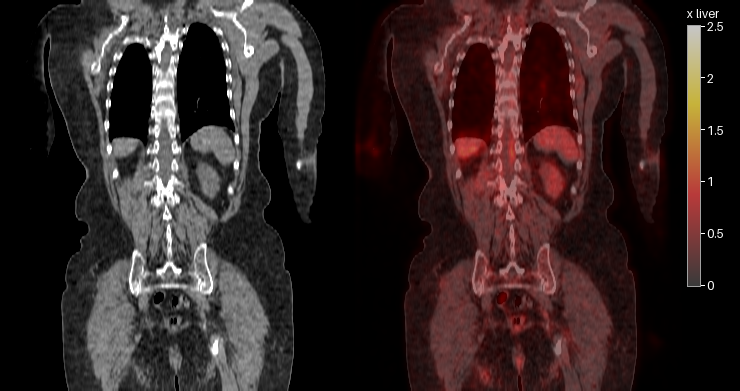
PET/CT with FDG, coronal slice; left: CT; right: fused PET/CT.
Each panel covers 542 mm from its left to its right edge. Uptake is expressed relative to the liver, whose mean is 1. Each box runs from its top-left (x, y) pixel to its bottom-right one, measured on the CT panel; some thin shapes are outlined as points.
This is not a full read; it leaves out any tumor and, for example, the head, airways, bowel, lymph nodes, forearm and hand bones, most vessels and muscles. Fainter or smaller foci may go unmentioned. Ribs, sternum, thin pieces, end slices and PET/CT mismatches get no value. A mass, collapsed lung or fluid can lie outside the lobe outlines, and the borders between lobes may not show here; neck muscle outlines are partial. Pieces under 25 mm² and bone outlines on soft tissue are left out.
The plane lies in the back part of the trunk.
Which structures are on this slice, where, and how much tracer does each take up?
| Structure | Location | Uptake |
|---|---|---|
| left kidney | (196, 160) to (219, 199) | - |
| liver | (113, 138) to (137, 155) | here 0.9 times the whole liver's mean |
| left lower lobe | (177, 25) to (233, 140) | mean uptake 0.3 times the liver's |
| right lower lobe | (108, 44) to (151, 140) | mean uptake 0.3 times the liver's |
| spleen | (190, 125) to (234, 165) | mean uptake 0.7 times the liver's |
| left deep back muscles | (173, 200) to (207, 265) and (169, 3) to (184, 30) | mean uptake 0.3 times the liver's |
| right deep back muscles | (125, 197) to (164, 268) and (146, 16) to (162, 40) | mean uptake 0.3 times the liver's |
| left gluteus maximus | (220, 263) to (266, 390) | mean uptake 0.3 times the liver's |
| right gluteus maximus | (88, 260) to (133, 390) | mean uptake 0.3 times the liver's |
| left gluteus medius | (208, 250) to (219, 274) | - |
| left ilium | (194, 244) to (212, 293) | mean uptake 0.5 times the liver's |
| left ischium | (211, 338) to (218, 356) | - |
| right ilium | (130, 250) to (143, 293) | mean uptake 0.4 times the liver's |
| sacrum | (139, 263) to (199, 293) | mean uptake 0.4 times the liver's |
| left scapula | outline (246, 0) (251, 0) (250, 5) (248, 8) (243, 9) (241, 15) (236, 16) (236, 21) (239, 25) (244, 25) (246, 46) (252, 47) (252, 55) (248, 55) (247, 58) (244, 52) (244, 31) (239, 30) (231, 18) (216, 18) (215, 15) (215, 13) (237, 13) | - |
| right scapula | outline (122, 19) (126, 19) (123, 30) (116, 33) (115, 37) (111, 37) (107, 46) (104, 47) (103, 55) (99, 59) (99, 71) (97, 74) (94, 74) (92, 71) (93, 63) (96, 63) (97, 59) (100, 58) (103, 44) (109, 37) (109, 34) (113, 34) (115, 28) (120, 27) | - |
| vertebrae (parts of 17 levels) | (164, 16) to (166, 21) and (164, 25) to (168, 33) and (160, 28) to (181, 43) and (149, 41) to (163, 52) and (171, 41) to (176, 49) and (157, 53) to (160, 62) and (168, 56) to (174, 71) and (155, 69) to (173, 83) and (155, 84) to (173, 96) and (154, 97) to (174, 112) and (155, 113) to (174, 124) and (154, 125) to (159, 137) and (168, 125) to (175, 140) and (154, 144) to (158, 152) and (171, 144) to (176, 152) and (152, 160) to (158, 171) and (171, 160) to (177, 171) and (145, 175) to (182, 205) and (174, 194) to (178, 202) and (151, 197) to (155, 205) and (163, 203) to (170, 218) and (166, 225) to (170, 237) and (167, 238) to (170, 249) and (167, 250) to (170, 255) | mean uptake 0.6 times the liver's |
| right ribs | (123, 38) to (148, 43) and (113, 50) to (121, 62) and (149, 50) to (155, 58) and (153, 63) to (156, 74) and (109, 66) to (115, 74) and (153, 78) to (155, 90) and (107, 81) to (112, 90) and (152, 94) to (154, 102) and (106, 97) to (110, 108) and (151, 109) to (153, 118) and (105, 119) to (108, 130) and (149, 125) to (153, 134) and (107, 144) to (110, 152) and (148, 147) to (153, 152) and (113, 169) to (117, 177) | - |
| left ribs | (215, 25) to (222, 33) and (183, 28) to (186, 33) and (178, 38) to (181, 46) and (222, 38) to (227, 49) and (175, 53) to (178, 62) and (226, 56) to (230, 68) and (226, 72) to (230, 80) and (228, 88) to (230, 99) and (231, 106) to (234, 118) and (176, 125) to (178, 134) and (235, 131) to (238, 143) and (178, 147) to (180, 152) and (234, 160) to (238, 171) and (228, 188) to (232, 193) | - |